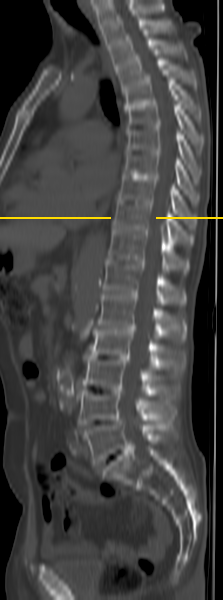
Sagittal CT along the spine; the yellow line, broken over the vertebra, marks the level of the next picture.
The line runs through the body of T10.
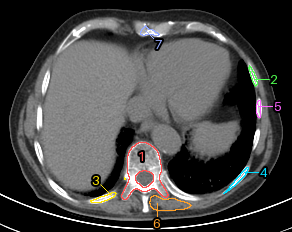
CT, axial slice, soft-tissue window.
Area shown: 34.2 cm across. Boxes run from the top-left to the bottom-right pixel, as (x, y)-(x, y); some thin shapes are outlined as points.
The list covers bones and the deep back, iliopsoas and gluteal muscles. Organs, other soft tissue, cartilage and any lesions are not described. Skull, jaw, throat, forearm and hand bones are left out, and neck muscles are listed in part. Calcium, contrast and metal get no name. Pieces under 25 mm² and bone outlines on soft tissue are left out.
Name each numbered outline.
1: T10 vertebra
2: left 6th rib
3: right 10th rib
4: left 9th rib
5: left 7th rib
6: left deep back muscles
7: sternum
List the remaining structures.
Part of T9: (143, 195)-(147, 211)
Left 8th rib: (253, 130)-(259, 148)
Left 10th rib: outline (164, 172) (169, 181) (178, 190) (196, 199) (185, 199) (171, 192) (163, 181) (162, 175)
Right 5th rib: (58, 30)-(78, 51)
Right 6th rib: (43, 73)-(48, 92)
Right 7th rib: (37, 108)-(41, 128)
Right 8th rib: (35, 143)-(42, 163)
Right 9th rib: (49, 181)-(72, 200)
Right deep back muscles: (106, 195)-(140, 211)